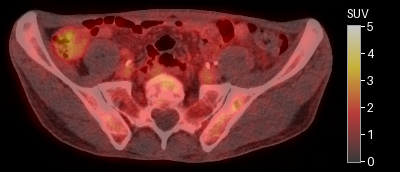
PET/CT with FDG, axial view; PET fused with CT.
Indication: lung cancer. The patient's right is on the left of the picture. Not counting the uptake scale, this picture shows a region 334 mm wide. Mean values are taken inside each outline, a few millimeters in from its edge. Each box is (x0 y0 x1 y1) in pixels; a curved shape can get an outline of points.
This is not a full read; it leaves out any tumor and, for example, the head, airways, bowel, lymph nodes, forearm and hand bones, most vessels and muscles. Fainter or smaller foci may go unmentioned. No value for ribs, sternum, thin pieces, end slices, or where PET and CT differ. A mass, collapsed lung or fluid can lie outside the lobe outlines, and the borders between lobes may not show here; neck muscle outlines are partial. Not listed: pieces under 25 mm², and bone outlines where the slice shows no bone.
Pelvic level.
| Structure | Location | Uptake |
|---|---|---|
| left iliac artery | (212 57 218 65) | - |
| right iliac artery | (122 49 128 56) | - |
| left iliac vein | (203 67 221 80) | - |
| right iliac vein | (117 63 128 74) | - |
| left paraspinal muscles | (169 134 196 156) | mean SUV 0.7 |
| right paraspinal muscles | (131 131 158 156) | mean SUV 0.5 |
| left gluteus maximus | outline 280,115 288,115 290,119 278,131 228,150 220,148 237,129 | mean SUV 0.6 |
| right gluteus maximus | (62 117 104 143) | mean SUV 0.7 |
| left gluteus medius | outline 317,58 324,60 325,70 312,93 293,107 239,123 240,117 260,97 298,78 | mean SUV 0.7 |
| right gluteus medius | outline 17,54 41,67 78,100 93,119 80,119 52,108 23,70 | mean SUV 0.6 |
| left iliopsoas muscle | (217 46 287 85) | mean SUV 0.8 |
| right iliopsoas muscle | (52 40 119 85) | mean SUV 0.7 |
| left iliac bone | outline 309,18 318,21 322,36 304,65 254,97 227,133 206,151 200,135 223,107 231,86 246,89 261,86 279,74 299,45 | mean SUV 1.6 |
| right iliac bone | outline 29,11 36,14 42,43 54,65 79,86 101,84 98,90 102,99 118,112 130,131 121,150 114,147 79,95 37,62 17,39 17,21 | mean SUV 1.4 |
| sacrum | (100 74 227 147) | mean SUV 1.7 |